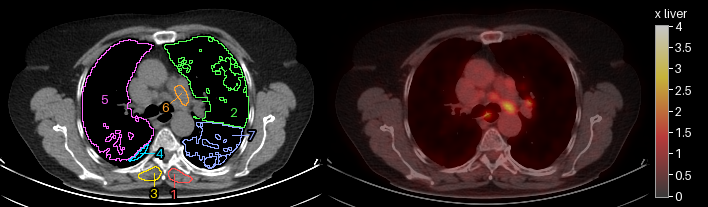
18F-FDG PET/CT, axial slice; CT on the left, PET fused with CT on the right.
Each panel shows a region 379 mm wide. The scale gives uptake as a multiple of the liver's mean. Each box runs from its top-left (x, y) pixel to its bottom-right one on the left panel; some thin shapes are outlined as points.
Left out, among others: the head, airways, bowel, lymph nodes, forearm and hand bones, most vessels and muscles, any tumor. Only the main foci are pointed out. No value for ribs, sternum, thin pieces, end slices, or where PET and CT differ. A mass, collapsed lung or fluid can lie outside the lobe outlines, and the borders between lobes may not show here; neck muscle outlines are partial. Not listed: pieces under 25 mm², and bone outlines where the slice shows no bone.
Chest.
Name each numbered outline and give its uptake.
1: left deep back muscles
2: left upper lobe, mean uptake 0.3 times the liver's
3: right deep back muscles
4: right lower lobe
5: right upper lobe, mean uptake 0.3 times the liver's
6: pulmonary artery
7: left lower lobe, mean uptake 0.3 times the liver's
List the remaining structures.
Aorta: (138, 59) to (167, 85) and (170, 110) to (194, 136); mean uptake 0.8 times the liver's
Left scapula: outline (269, 115) (273, 116) (273, 119) (265, 125) (265, 137) (263, 144) (250, 158) (247, 164) (248, 171) (244, 174) (236, 175) (237, 173) (241, 172) (245, 168) (250, 156) (261, 144) (264, 135) (263, 119) (264, 117)
Right scapula: outline (56, 125) (65, 127) (66, 144) (74, 157) (89, 172) (102, 177) (105, 182) (99, 178) (80, 176) (81, 167) (66, 148) (63, 132) (54, 129)
Sternum: (154, 31) to (176, 44)
Vertebrae (parts of two levels): (153, 128) to (178, 150) and (154, 155) to (161, 161) and (169, 155) to (189, 173) and (156, 162) to (170, 172) and (142, 163) to (152, 170); mean uptake 0.6 times the liver's
Right ribs: (77, 73) to (85, 98) and (78, 121) to (82, 137) and (88, 149) to (99, 163) and (117, 152) to (153, 172)
Left ribs: (241, 61) to (250, 87) and (249, 108) to (253, 124) and (240, 135) to (247, 153) and outline (180, 147) (182, 147) (183, 156) (194, 166) (207, 170) (227, 167) (227, 171) (216, 175) (204, 175) (192, 171) (181, 161) (178, 154)
There is a focus of increased uptake in the chest, left of the midline, next to the aorta and the pulmonary artery (peak uptake 2.7 times the liver's mean), at (174, 100) to (185, 111). A focus of increased uptake lies in the chest, near the midline, at (156, 111) to (164, 119); peak uptake 2.2 times the liver's mean. A focus of increased uptake lies in the chest, left of the midline, next to the left upper lobe, at (199, 98) to (205, 107); peak uptake 1.9 times the liver's mean. A focus of increased uptake lies in the chest, near the midline, at (164, 93) to (172, 99); peak uptake 1.6 times the liver's mean.